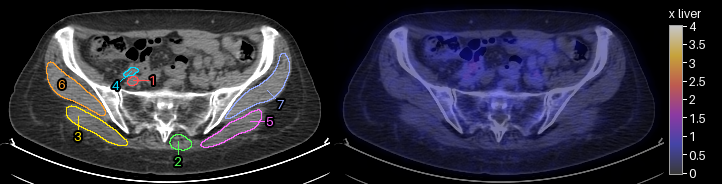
FDG PET/CT, transverse slice; left: CT; right: fused PET/CT.
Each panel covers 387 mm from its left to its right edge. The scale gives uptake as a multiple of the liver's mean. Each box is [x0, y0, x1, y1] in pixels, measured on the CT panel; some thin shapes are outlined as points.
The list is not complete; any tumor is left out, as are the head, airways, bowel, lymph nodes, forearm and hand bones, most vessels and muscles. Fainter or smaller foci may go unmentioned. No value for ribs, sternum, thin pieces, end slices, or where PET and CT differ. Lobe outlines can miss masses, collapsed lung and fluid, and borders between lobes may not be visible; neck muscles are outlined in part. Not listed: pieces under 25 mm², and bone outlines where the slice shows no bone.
The slice passes through the pelvis.
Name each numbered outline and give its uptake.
1: right iliac vein
2: left deep back muscles, mean uptake 0.4 times the liver's
3: right gluteus maximus, mean uptake 0.4 times the liver's
4: right iliac artery
5: left gluteus maximus, mean uptake 0.4 times the liver's
6: right gluteus medius, mean uptake 0.4 times the liver's
7: left gluteus medius, mean uptake 0.3 times the liver's
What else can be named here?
Left iliac vein: [196, 75, 208, 87]
Right deep back muscles: [136, 131, 160, 148]; mean uptake 0.4 times the liver's
Right gluteus minimus: [59, 58, 68, 71]
Left iliopsoas: outline 260,58 257,70 240,83 218,86 208,76 210,70 222,75 241,72; mean uptake 0.3 times the liver's
Right iliopsoas: outline 77,58 101,75 105,83 97,83 90,79 78,66
Left ilium: outline 264,27 272,28 278,34 273,42 268,68 235,98 219,122 205,133 212,118 213,93 240,85 261,64; mean uptake 0.5 times the liver's
Right ilium: outline 67,27 72,29 72,54 80,70 96,84 116,89 118,110 127,132 112,120 94,89 67,66 55,37 59,30; mean uptake 0.6 times the liver's
Sacrum: [119, 90, 212, 141]; mean uptake 0.5 times the liver's